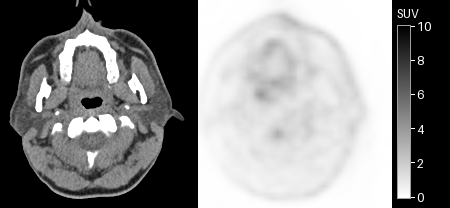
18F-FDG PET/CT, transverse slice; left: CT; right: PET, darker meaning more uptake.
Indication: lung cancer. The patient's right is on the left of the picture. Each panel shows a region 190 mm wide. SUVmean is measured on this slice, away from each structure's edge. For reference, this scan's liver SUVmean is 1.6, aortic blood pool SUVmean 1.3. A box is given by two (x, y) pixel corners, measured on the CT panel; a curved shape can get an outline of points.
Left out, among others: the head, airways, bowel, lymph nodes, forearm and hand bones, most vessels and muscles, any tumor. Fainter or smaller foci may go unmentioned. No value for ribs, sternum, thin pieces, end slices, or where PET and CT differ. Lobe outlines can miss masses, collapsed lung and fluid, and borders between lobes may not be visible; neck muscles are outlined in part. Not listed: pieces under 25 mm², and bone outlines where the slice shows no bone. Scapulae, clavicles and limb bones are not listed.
Level of the upper cervical spine.
[{"structure": "cervical vertebrae (parts of two levels)", "location": "(99, 114)-(115, 131) and (121, 117)-(132, 128) and (67, 118)-(82, 136) and (83, 118)-(98, 131) and (52, 124)-(60, 131) and (87, 154)-(94, 165)"}]
There is a focus of increased uptake at the level of the upper neck, right of the midline, in front of the spine (peak SUV 4.0 in this picture), at (57, 77)-(93, 100). Focal uptake at the level of the upper neck, over 4 cm in front of the spine, at (65, 41)-(80, 55): peak SUV 3.1 in this picture. There is a focus of increased uptake at the level of the upper neck, right of the midline, next to the spine (peak SUV 3.0 in this picture), at (76, 130)-(83, 137). There is a focus of increased uptake at the level of the upper neck, over 4 cm in front of the spine, near the midline (peak SUV 2.7 in this picture), at (90, 59)-(94, 67). At the edge of a vertebra, degenerative change or muscle can take up FDG; infection, inflammation or a tumor can look the same.